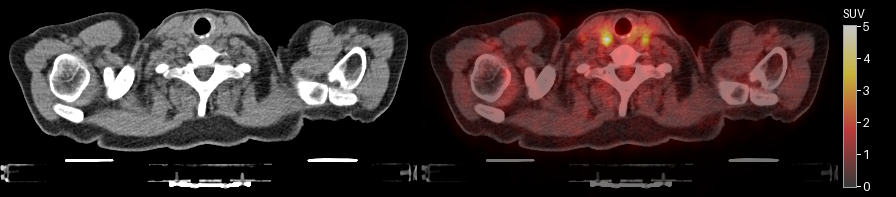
FDG PET/CT, axial view; left: CT; right: fused PET/CT.
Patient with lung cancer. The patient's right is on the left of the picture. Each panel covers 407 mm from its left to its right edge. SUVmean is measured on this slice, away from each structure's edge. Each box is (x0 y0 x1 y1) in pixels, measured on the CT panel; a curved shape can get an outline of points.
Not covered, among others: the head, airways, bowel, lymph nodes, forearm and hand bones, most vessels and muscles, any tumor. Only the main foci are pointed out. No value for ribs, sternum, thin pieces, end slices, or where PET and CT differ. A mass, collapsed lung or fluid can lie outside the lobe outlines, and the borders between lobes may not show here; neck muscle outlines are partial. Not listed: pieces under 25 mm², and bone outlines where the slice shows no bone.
Level of the thoracic inlet.
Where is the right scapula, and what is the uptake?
At (54 103 82 121) and (104 69 114 88); SUVmean about 0.6.
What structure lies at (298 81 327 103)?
Left clavicle, SUVmean about 0.6.
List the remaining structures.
Right deep back muscles: (172 86 197 113); SUVmean about 1.1
Right clavicle: (104 67 132 100); SUVmean about 0.6
Vertebrae (parts of two levels): (189 45 220 64) and outline 187,65 196,65 193,73 200,82 206,82 217,66 233,66 243,74 224,77 218,82 206,97 203,114 200,114 200,92 185,79 164,76 169,69; SUVmean about 1.3
Left rib: (238 65 249 71)
Left deep back muscles: (210 86 236 113); SUVmean about 0.9
Right rib: (157 65 167 72)
Left humerus: (330 46 366 91); SUVmean about 0.6
Left scapula: (328 83 355 104); SUVmean about 0.6
Right humerus: (50 54 89 102); SUVmean about 0.6
Right thyroid lobe: (185 25 192 34)
A focus of increased uptake lies in the lower neck, right of the midline, next to the right thyroid lobe, at (181 32 190 44); peak over SUV 5, where the scale ends. There is a focus of increased uptake in the lower neck, left of the midline (peak SUV 3.4 in this picture), at (222 37 226 41).